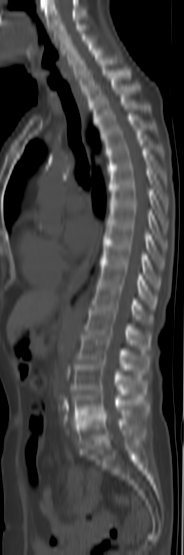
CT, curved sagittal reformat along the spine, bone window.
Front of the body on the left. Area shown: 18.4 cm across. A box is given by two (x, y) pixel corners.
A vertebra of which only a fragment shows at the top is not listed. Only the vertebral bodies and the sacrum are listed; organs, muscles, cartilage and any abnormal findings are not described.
Vertebral bodies, top to bottom:
- C2: (45, 0)-(61, 29) (cut by the top edge)
- C3: (54, 28)-(67, 39)
- C4: (62, 40)-(72, 49)
- C5: (70, 50)-(78, 59)
- C6: (74, 60)-(86, 74)
- C7: (81, 75)-(92, 86)
- T1: (87, 89)-(101, 101)
- T2: (93, 100)-(109, 116)
- T3: (98, 118)-(116, 134)
- T4: (104, 135)-(124, 149)
- T5: (108, 150)-(129, 165)
- T6: (110, 168)-(133, 184)
- T7: (111, 185)-(135, 204)
- T8: (110, 210)-(134, 224)
- T9: (105, 225)-(133, 244)
- T10: (103, 245)-(128, 264)
- T11: (100, 270)-(124, 284)
- T12: (95, 285)-(120, 309)
- L1: (87, 310)-(114, 334)
- L2: (80, 335)-(108, 359)
- L3: (74, 365)-(102, 389)
- L4: (75, 395)-(104, 419)
- L5: (76, 420)-(106, 444)
- Sacrum and coccyx: (80, 435)-(160, 544)